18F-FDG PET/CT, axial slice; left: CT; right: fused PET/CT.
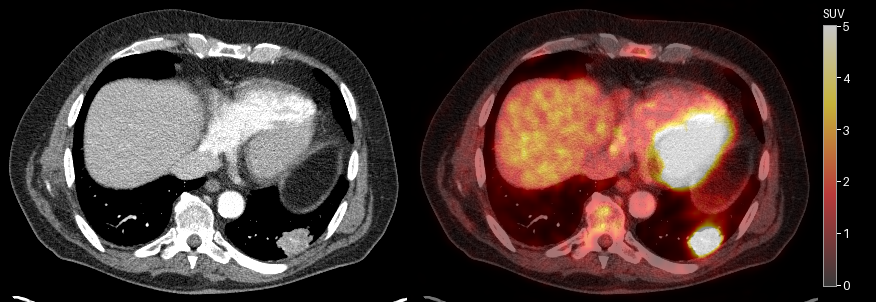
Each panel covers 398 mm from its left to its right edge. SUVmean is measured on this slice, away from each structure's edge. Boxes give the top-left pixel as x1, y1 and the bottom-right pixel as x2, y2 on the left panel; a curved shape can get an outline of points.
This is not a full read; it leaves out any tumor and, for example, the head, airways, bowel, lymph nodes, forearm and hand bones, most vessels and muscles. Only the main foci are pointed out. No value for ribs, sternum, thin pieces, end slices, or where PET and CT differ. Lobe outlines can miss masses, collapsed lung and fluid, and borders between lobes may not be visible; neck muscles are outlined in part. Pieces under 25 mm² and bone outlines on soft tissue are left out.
Lower chest and upper abdomen.
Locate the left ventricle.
At x1=252 y1=139 x2=284 y2=164.
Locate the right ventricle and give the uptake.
At x1=216 y1=86 x2=312 y2=139; SUVmean 1.9.
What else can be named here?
Vertebrae (parts of two levels): x1=162 y1=197 x2=228 y2=262 and x1=189 y1=257 x2=195 y2=267; SUVmean 2.0
Left ribs: x1=341 y1=83 x2=355 y2=119 and x1=349 y1=151 x2=357 y2=178 and x1=327 y1=202 x2=346 y2=238 and outline 216,231 240,254 259,263 283,265 283,270 265,273 240,264 214,241
Liver: x1=84 y1=79 x2=201 y2=187; SUVmean 2.5
Inferior vena cava: x1=170 y1=151 x2=212 y2=179; SUVmean 1.7
Right scapula: x1=46 y1=181 x2=50 y2=191
Right ribs: x1=112 y1=43 x2=138 y2=58 and x1=68 y1=96 x2=81 y2=125 and x1=64 y1=149 x2=74 y2=185 and x1=76 y1=216 x2=103 y2=250 and outline 173,228 175,238 159,251 141,256 136,253 139,249 163,237
Right middle lobe: x1=93 y1=51 x2=177 y2=85; SUVmean 0.3
Right atrium: x1=199 y1=114 x2=226 y2=158
Left lower lobe: outline 341,177 348,183 345,195 316,237 309,224 294,225 273,237 276,248 285,256 265,258 262,251 259,257 253,256 227,235 225,226 244,213 255,189 273,188 287,219 293,215 306,216 311,222 310,215 316,212 321,219 318,209 334,203 326,200; SUVmean 0.6
Right lower lobe: outline 92,85 98,88 84,114 80,146 83,167 90,179 113,191 131,191 165,176 184,183 203,179 198,187 184,190 175,197 163,230 141,244 129,247 108,244 88,224 79,204 73,139 79,111; SUVmean 0.7
Sternum: x1=209 y1=42 x2=243 y2=58
Left deep back muscles: x1=198 y1=257 x2=246 y2=279; SUVmean 0.8
Myocardium: x1=239 y1=119 x2=315 y2=181; above SUV 5, the top of the scale
Aorta: x1=218 y1=191 x2=243 y2=218; SUVmean 1.6
Left upper lobe: outline 316,71 323,72 343,97 352,141 333,113 332,91 319,81
Right deep back muscles: x1=139 y1=256 x2=188 y2=272; SUVmean 0.9
Focal uptake in the chest, left of the midline, next to the left lower lobe, at x1=277 y1=224 x2=310 y2=256: peak above SUV 5, the top of the scale.